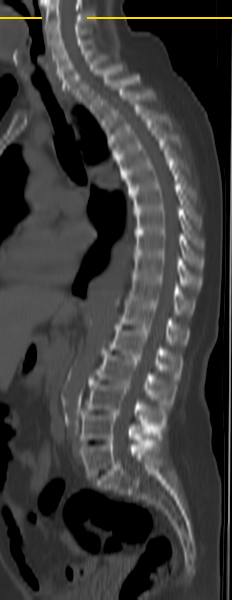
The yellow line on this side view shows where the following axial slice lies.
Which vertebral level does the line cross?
Level: C2.
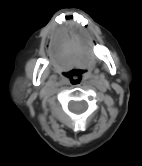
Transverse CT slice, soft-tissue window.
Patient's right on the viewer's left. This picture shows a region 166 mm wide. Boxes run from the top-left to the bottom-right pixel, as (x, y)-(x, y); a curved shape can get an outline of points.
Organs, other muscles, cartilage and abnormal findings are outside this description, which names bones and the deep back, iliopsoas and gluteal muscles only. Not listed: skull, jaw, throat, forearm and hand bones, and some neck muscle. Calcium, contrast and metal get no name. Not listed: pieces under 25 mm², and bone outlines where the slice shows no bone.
The C2 vertebra is at (58, 88)-(96, 130).